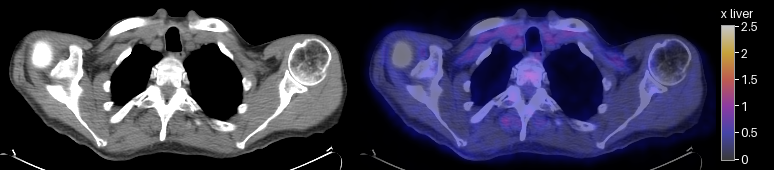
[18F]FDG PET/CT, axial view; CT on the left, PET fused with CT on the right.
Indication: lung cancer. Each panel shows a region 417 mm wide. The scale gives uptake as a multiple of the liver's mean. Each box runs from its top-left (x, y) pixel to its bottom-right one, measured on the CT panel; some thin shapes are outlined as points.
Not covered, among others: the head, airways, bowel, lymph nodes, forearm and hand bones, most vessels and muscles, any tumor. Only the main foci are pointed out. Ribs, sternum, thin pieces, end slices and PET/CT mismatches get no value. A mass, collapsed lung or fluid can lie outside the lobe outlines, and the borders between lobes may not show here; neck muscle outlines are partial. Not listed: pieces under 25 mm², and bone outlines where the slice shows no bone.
Lower neck and top of the chest.
The left upper lobe is at (185, 45) to (241, 118), mean uptake 0.2 times the liver's. The right upper lobe is at (112, 45) to (159, 103), mean uptake 0.2 times the liver's. Left thyroid lobe at (174, 23) to (186, 34). The right thyroid lobe is at (158, 23) to (173, 35). Left deep back muscles (168, 113) to (193, 138): mean uptake 0.5 times the liver's. Right deep back muscles (134, 109) to (160, 138): mean uptake 0.6 times the liver's. Left clavicle: (190, 19) to (226, 31). Right clavicle at (112, 18) to (144, 33). Left humerus (288, 39) to (330, 86): mean uptake 0.2 times the liver's. Right humerus at (32, 41) to (54, 68). Left scapula outline (287, 70) (306, 89) (294, 93) (277, 115) (254, 133) (243, 147) (239, 146) (239, 143) (278, 109) (281, 101) (280, 83): mean uptake 0.4 times the liver's. Right scapula, outline (72, 45) (81, 50) (78, 114) (93, 133) (105, 142) (101, 145) (73, 112) (48, 89) (48, 86) (61, 82) (52, 77) (50, 72) (59, 60) (66, 60) (70, 56), mean uptake 0.4 times the liver's. The vertebrae (parts of three levels) are at (157, 57) to (182, 71) and (157, 71) to (180, 86) and outline (154, 90) (165, 106) (179, 92) (179, 97) (192, 110) (189, 112) (175, 109) (166, 122) (162, 139) (162, 121) (158, 111) (153, 106) (139, 107), mean uptake 0.6 times the liver's. Right ribs at (116, 48) to (130, 64) and (153, 70) to (156, 76) and (104, 81) to (109, 91) and outline (149, 87) (149, 93) (139, 103) (135, 103) (121, 119) (115, 122) (111, 120) (133, 98) (143, 93) and (104, 102) to (111, 110). Left ribs at (218, 43) to (232, 58) and (242, 78) to (250, 90) and (186, 95) to (195, 108) and (238, 104) to (246, 113) and (214, 120) to (234, 130).